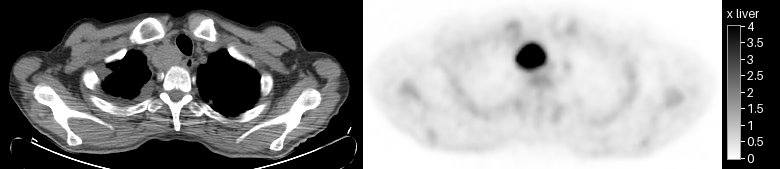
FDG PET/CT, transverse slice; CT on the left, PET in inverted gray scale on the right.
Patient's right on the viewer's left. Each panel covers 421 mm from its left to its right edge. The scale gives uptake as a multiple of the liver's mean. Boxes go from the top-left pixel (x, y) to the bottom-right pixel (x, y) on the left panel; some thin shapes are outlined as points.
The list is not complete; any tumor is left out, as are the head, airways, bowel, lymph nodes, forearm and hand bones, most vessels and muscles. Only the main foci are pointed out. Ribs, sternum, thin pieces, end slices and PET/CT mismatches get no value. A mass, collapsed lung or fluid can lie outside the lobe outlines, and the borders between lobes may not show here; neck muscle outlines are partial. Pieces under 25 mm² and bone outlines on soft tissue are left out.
The slice passes through the thoracic inlet.
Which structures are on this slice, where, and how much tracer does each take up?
Left upper lobe, (197, 49) to (259, 116), mean uptake 0.3 times the liver's. Right upper lobe, (102, 50) to (150, 98), mean uptake 0.3 times the liver's. Left deep back muscles, (181, 108) to (202, 129), mean uptake 0.8 times the liver's. Right deep back muscles, (146, 105) to (170, 128), mean uptake 0.6 times the liver's. The left clavicle is at (194, 19) to (216, 40), mean uptake 0.9 times the liver's. The right clavicle is at (129, 19) to (163, 42), mean uptake 1.1 times the liver's. The left scapula is at outline (306, 89) (313, 89) (319, 94) (318, 104) (301, 114) (298, 124) (285, 136) (281, 148) (271, 148) (273, 141) (285, 130) (283, 123) (267, 124) (252, 130) (288, 111), mean uptake 0.8 times the liver's. Right scapula, outline (39, 85) (51, 87) (70, 108) (89, 117) (72, 116) (67, 120) (70, 130) (80, 139) (79, 143) (69, 144) (67, 132) (54, 118) (52, 109) (35, 98) (34, 91), mean uptake 0.8 times the liver's. Vertebrae (parts of two levels) (163, 69) to (190, 91) and (161, 94) to (168, 98) and outline (190, 97) (179, 110) (177, 117) (179, 128) (176, 130) (172, 111) (163, 99) (177, 103) and (148, 101) to (159, 111) and (191, 103) to (202, 115): mean uptake 1.4 times the liver's. Right ribs: (106, 49) to (125, 62) and (86, 72) to (98, 88) and (93, 98) to (148, 115). Left ribs: (228, 48) to (248, 63) and (260, 76) to (271, 94) and (238, 106) to (262, 121) and (204, 107) to (227, 122).
There is a focus of increased uptake in the chest, near the midline, next to the spine (peak over 4 x liver, where the scale ends), at (151, 40) to (184, 73).